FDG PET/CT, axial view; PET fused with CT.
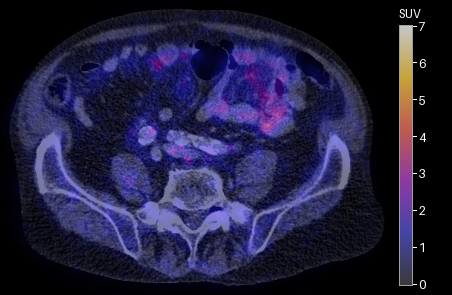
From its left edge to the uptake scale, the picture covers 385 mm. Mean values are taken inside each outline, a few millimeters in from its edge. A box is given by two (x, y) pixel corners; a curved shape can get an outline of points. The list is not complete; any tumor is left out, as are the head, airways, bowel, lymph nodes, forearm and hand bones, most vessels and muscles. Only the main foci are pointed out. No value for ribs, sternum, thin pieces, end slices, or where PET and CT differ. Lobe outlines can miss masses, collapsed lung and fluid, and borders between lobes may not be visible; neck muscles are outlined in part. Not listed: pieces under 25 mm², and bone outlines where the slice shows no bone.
Pelvic level.
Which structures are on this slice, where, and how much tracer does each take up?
Left common iliac artery (168, 131)-(228, 155): SUVmean about 1.2. Right iliac artery (138, 126)-(154, 144): SUVmean about 1.6. The left common iliac vein is at (165, 145)-(201, 159). Right common iliac vein at (151, 146)-(162, 161). The left deep back muscles are at (200, 237)-(245, 273), SUVmean about 0.6. Right deep back muscles, (145, 234)-(187, 273), SUVmean about 0.6. The left gluteus medius is at (272, 192)-(339, 239), SUVmean about 0.7. Right gluteus medius, (45, 196)-(117, 247), SUVmean about 0.8. Left psoas, (235, 151)-(274, 199), SUVmean about 0.9. The left iliacus is at (299, 156)-(322, 188). The right psoas is at (114, 154)-(148, 196), SUVmean about 1.1. Right iliacus: (97, 192)-(114, 201). Left ilium outline (329, 132) (336, 132) (347, 148) (350, 165) (344, 187) (286, 211) (274, 225) (264, 248) (252, 255) (248, 246) (254, 217) (258, 212) (291, 202) (314, 184) (325, 162): SUVmean about 0.9. The right ilium is at outline (55, 129) (60, 134) (60, 155) (67, 175) (95, 199) (124, 208) (136, 220) (142, 251) (139, 258) (125, 252) (114, 226) (102, 213) (74, 196) (40, 191) (35, 170) (37, 148) (41, 140), SUVmean about 1.0. Sacrum: (137, 205)-(157, 222) and (234, 208)-(248, 222). The vertebra is at (162, 168)-(237, 213) and outline (172, 217) (177, 217) (191, 231) (199, 228) (208, 217) (217, 217) (225, 228) (221, 225) (211, 228) (199, 239) (194, 253) (196, 259) (191, 265) (188, 242) (179, 233) (167, 228) (162, 230), SUVmean about 0.7.